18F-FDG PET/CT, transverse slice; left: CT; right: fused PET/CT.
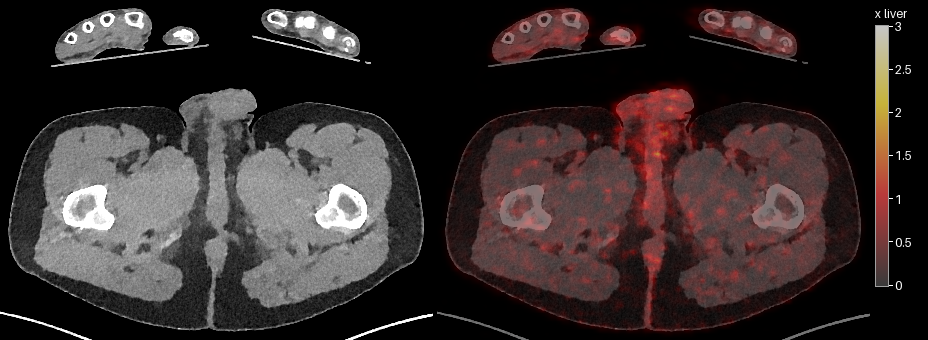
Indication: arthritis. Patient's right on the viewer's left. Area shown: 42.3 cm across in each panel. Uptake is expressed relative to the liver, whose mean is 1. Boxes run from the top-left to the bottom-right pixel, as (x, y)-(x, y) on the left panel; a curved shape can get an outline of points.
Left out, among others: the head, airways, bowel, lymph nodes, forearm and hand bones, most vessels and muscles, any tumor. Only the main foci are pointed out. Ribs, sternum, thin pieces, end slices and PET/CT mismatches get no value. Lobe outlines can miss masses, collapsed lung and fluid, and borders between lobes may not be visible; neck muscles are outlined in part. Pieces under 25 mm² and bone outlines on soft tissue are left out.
Upper thighs.
| Structure | Location | Uptake |
|---|---|---|
| left gluteus maximus | (247, 230)-(385, 303) | mean uptake 0.3 times the liver's |
| right gluteus maximus | (41, 227)-(179, 297) | mean uptake 0.2 times the liver's |
| left femur | (316, 183)-(367, 228) | mean uptake 0.2 times the liver's |
| right femur | (63, 184)-(112, 229) | mean uptake 0.3 times the liver's |